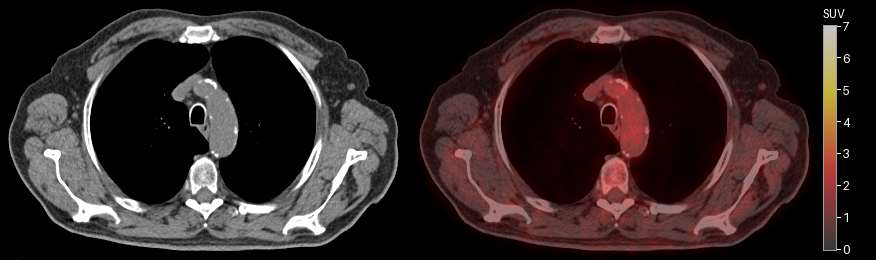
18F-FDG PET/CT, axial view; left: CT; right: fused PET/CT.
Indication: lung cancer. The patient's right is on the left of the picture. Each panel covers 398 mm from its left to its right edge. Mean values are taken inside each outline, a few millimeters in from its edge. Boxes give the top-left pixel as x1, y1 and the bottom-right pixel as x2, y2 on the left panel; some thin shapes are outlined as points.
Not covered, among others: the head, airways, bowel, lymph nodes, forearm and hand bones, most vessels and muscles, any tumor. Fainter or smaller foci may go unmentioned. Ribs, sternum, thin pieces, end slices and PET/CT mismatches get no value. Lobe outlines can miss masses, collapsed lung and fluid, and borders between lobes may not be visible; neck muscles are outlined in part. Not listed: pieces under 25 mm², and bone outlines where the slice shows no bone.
Chest.
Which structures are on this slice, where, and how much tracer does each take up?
Structures:
- Left lower lobe: x1=220 y1=163 x2=292 y2=200; SUVmean about 0.4
- Left upper lobe: x1=213 y1=38 x2=315 y2=177; SUVmean about 0.3
- Right upper lobe: x1=91 y1=41 x2=207 y2=202; SUVmean about 0.3
- Aorta: x1=206 y1=87 x2=236 y2=155; SUVmean about 2.0
- Left deep back muscles: x1=211 y1=209 x2=241 y2=229; SUVmean about 1.0
- Right deep back muscles: x1=168 y1=209 x2=201 y2=229; SUVmean about 1.0
- Left scapula: outline 349,149 365,151 366,156 347,168 338,187 320,210 317,218 323,231 315,233 305,226 294,226 284,232 290,218 308,214 326,200; SUVmean about 1.1
- Right scapula: outline 47,149 59,151 59,175 70,191 90,204 110,207 118,221 106,212 93,214 87,221 74,219 78,205 59,181 55,162 44,154; SUVmean about 0.9
- Sternum: x1=183 y1=26 x2=214 y2=42
- Vertebra: x1=190 y1=158 x2=216 y2=192 and x1=186 y1=200 x2=222 y2=217; SUVmean about 1.9
- Right ribs: outline 97,81 90,104 88,131 99,169 89,154 85,139 85,103 and x1=117 y1=198 x2=144 y2=211
- Left ribs: outline 280,47 289,52 298,61 299,65 306,70 318,93 319,105 314,99 313,92 307,81 303,79 299,70 and outline 319,141 319,151 315,165 306,180 296,188 302,177 303,169 and x1=239 y1=204 x2=272 y2=213